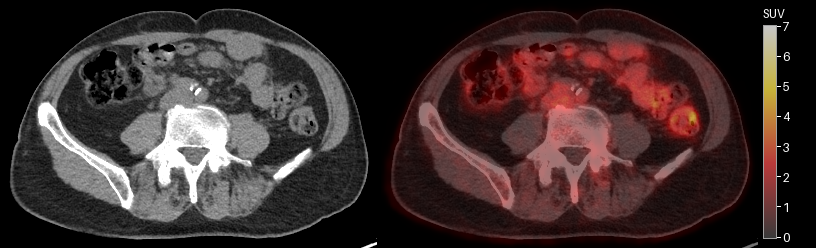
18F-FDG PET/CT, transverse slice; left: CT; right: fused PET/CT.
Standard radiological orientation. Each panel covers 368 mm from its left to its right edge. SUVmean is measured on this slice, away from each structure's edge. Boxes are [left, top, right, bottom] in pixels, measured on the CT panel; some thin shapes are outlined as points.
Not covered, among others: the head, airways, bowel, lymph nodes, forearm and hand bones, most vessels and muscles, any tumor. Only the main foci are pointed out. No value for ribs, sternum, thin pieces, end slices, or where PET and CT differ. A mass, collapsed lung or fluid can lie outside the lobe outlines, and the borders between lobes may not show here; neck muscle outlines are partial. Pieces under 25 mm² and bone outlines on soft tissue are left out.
Pelvis.
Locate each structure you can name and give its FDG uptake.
Structures:
Left common iliac artery: [195, 87, 208, 101]
Right common iliac artery: [172, 77, 196, 92]; SUVmean 1.7
Left common iliac vein: [181, 94, 190, 101]
Right common iliac vein: [160, 92, 179, 109]
Left deep back muscles: [201, 176, 267, 218]; SUVmean 0.8
Right deep back muscles: [135, 171, 186, 219]; SUVmean 0.8
Right gluteus medius: outline 42,130 98,172 110,187 113,200 106,201 64,179 41,140; SUVmean 0.7
Left psoas: [232, 115, 266, 156]; SUVmean 0.6
Right psoas: [123, 112, 162, 151]; SUVmean 0.6
Left ilium: [274, 150, 309, 179]
Right ilium: outline 43,103 53,108 63,130 74,142 123,171 132,194 128,208 122,206 102,173 62,145 47,127 40,124 38,109; SUVmean 1.1
Vertebrae (parts of two levels): outline 176,106 192,110 207,127 224,129 224,150 250,163 245,165 231,160 224,166 208,158 195,181 194,202 182,165 171,166 168,181 164,182 160,177 168,160 152,160 146,156 163,142 167,113 and [209, 160, 217, 171]; SUVmean 1.4
Further areas of uptake in the abdomen or pelvis: [310, 113, 313, 121]; peak SUV 4.4 in this picture.